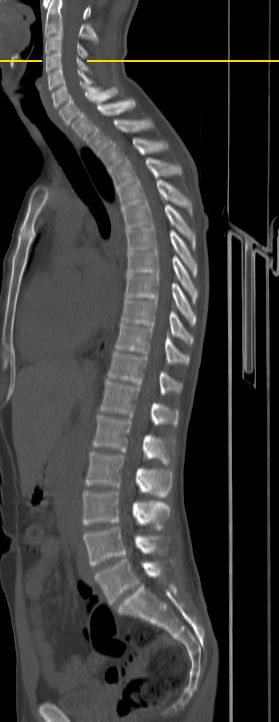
The yellow line on this side view shows where the following axial slice lies.
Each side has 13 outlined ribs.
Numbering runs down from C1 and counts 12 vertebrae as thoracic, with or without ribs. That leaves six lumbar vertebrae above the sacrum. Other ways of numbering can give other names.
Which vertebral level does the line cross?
The slice is at C4.
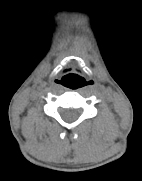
Axial CT, soft-tissue window.
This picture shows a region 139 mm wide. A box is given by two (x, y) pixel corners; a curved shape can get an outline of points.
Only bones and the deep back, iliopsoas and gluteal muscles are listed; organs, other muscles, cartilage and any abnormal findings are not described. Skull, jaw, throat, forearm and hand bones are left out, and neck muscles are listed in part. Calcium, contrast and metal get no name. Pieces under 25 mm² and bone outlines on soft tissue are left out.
Anatomy:
C4 vertebra: (44, 92)-(97, 127)